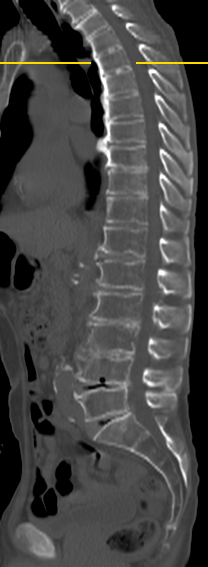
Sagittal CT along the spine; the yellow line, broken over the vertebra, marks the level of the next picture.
Level: T5.
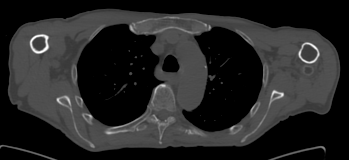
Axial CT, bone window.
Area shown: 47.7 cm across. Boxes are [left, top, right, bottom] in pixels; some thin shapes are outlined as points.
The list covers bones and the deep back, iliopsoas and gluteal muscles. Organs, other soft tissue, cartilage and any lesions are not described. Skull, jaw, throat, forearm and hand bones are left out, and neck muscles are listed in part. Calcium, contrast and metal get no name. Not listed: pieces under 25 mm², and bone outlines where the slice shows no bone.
Labeled structures:
- T5: [152, 84, 175, 110] and [158, 118, 175, 138]
- Part of T6: [148, 115, 158, 121] and [136, 123, 146, 130]
- Left rib 2: [236, 29, 252, 45]
- Left rib 3: [263, 63, 268, 86]
- Left rib 4: [250, 101, 259, 116]
- Left rib 5: [229, 125, 242, 133]
- Left rib 6: [188, 129, 204, 135]
- Right rib 1: [130, 25, 136, 32]
- Right rib 2: [89, 26, 103, 40]
- Right rib 3: [71, 65, 76, 83]
- Right rib 4: [75, 96, 82, 107]
- Right rib 5: [82, 114, 91, 124]
- Right rib 6: outline 148,107 150,108 149,115 136,125 133,130 113,133 105,132 105,130 110,128 123,126 136,120 147,111
- Sternum: [151, 17, 193, 32]
- Left humerus: [298, 42, 319, 64]
- Right humerus: [29, 33, 48, 53]
- Left scapula: outline 273,90 281,91 283,93 282,97 271,103 260,125 242,141 246,135 255,129 262,119 268,108
- Right scapula: outline 62,95 67,95 70,99 72,115 78,132 94,146 91,146 78,134 69,109 58,103 57,98
- Left paraspinal muscles: [165, 127, 186, 139]
- Right paraspinal muscles: [138, 126, 157, 138]